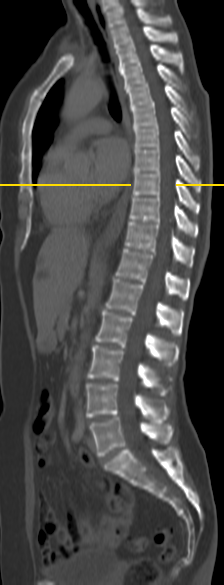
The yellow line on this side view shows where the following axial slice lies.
The line runs through the body of T9.
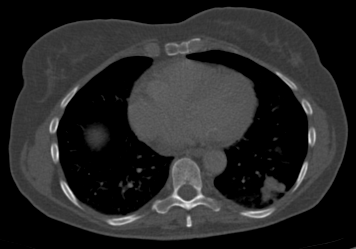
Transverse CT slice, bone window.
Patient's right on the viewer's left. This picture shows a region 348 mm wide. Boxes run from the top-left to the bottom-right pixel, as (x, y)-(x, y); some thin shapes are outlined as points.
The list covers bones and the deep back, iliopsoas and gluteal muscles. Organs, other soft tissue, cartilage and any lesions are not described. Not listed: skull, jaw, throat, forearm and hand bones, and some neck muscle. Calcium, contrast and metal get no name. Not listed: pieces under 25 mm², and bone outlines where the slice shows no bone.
| Structure | Location |
|---|---|
| part of T8 | (186, 215)-(190, 226) |
| T9 vertebra | (155, 158)-(219, 212) |
| left 5th rib | (276, 73)-(296, 89) |
| left 6th rib | (302, 99)-(311, 115) |
| left 7th rib | (308, 128)-(315, 146) |
| left 8th rib | (292, 162)-(307, 192) |
| left 9th rib | (240, 208)-(273, 217) |
| right 5th rib | (60, 88)-(76, 107) |
| right 6th rib | (49, 118)-(57, 133) |
| right 7th rib | (51, 144)-(57, 163) |
| right 8th rib | (62, 181)-(82, 209) |
| right 9th rib | (108, 215)-(144, 224) |
| sternum | (164, 42)-(189, 54) |
| left deep back muscles | (194, 208)-(231, 224) |
| right deep back muscles | (148, 208)-(184, 226) |